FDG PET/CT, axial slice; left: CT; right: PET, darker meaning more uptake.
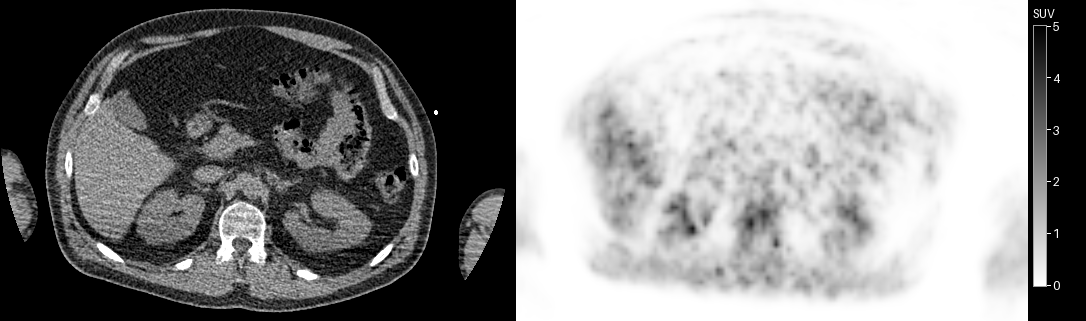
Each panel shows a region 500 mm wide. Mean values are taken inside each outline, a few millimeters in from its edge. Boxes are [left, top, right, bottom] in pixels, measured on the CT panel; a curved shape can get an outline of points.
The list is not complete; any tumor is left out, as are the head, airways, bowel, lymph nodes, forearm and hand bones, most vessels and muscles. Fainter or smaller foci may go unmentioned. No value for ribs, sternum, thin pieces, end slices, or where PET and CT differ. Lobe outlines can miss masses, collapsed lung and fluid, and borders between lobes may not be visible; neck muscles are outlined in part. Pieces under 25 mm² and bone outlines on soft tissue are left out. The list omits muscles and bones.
Abdominal level.
Left adrenal: [275, 179, 297, 191]. Right adrenal: [192, 181, 208, 191]. Gallbladder, [112, 92, 145, 129], mean SUV 0.5. Left kidney, [283, 190, 370, 251], mean SUV 1.5. The right kidney is at [137, 189, 205, 243], mean SUV 2.0. The liver is at [75, 99, 174, 240], mean SUV 1.5. The pancreas is at [209, 124, 245, 143], mean SUV 0.8. Aorta [241, 178, 263, 198]: mean SUV 1.6. IVC, [194, 166, 223, 181], mean SUV 0.8. Portal or splenic vein, [206, 136, 251, 157], mean SUV 1.0.